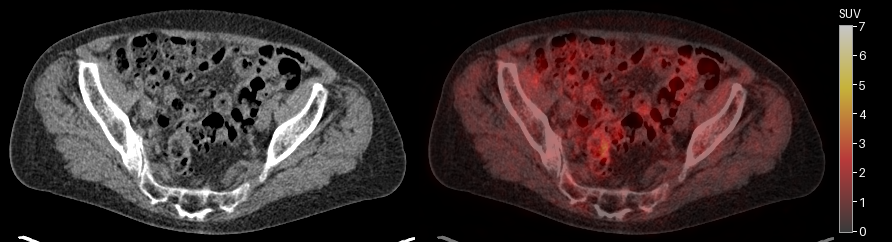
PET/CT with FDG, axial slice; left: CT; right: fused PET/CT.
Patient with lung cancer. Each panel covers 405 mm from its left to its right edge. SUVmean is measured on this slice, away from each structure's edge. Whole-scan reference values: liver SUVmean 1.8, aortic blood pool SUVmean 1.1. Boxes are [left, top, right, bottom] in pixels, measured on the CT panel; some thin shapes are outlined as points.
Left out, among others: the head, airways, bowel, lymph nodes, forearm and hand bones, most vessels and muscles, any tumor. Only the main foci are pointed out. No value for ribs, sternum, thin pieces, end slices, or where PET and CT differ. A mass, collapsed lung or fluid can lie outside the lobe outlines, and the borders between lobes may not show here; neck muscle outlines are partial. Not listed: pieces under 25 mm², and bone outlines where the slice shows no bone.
Pelvis.
| Structure | Location | Uptake |
|---|---|---|
| left iliac artery | [263, 100, 270, 109] | - |
| right iliac artery | [142, 95, 150, 102] | - |
| left iliac vein | [256, 109, 270, 129] | - |
| right iliac vein | [140, 103, 155, 117] | - |
| left gluteus maximus | outline 317,155 350,158 353,165 345,173 319,185 285,194 255,210 243,210 242,203 246,198 277,175 | mean SUV 0.6 |
| right gluteus maximus | outline 59,135 84,141 98,150 138,183 139,190 147,198 147,205 132,202 110,186 74,173 57,151 54,138 | mean SUV 0.7 |
| left gluteus medius | [293, 97, 370, 160] | mean SUV 0.9 |
| right gluteus medius | outline 48,70 55,70 56,88 61,99 110,149 78,134 54,133 46,126 37,103 37,84 | mean SUV 0.8 |
| left gluteus minimus | outline 337,90 347,92 349,102 319,136 302,145 326,113 331,95 | mean SUV 0.6 |
| right gluteus minimus | outline 65,63 73,69 78,91 98,121 98,128 77,111 63,91 60,66 | mean SUV 0.7 |
| left iliopsoas muscle | outline 323,70 330,72 332,79 316,83 301,108 292,116 277,119 269,106 271,97 287,94 300,81 | mean SUV 1.2 |
| right iliopsoas muscle | outline 82,52 107,61 118,70 125,83 138,84 141,89 138,99 127,108 117,105 103,86 99,70 83,59 | mean SUV 1.5 |
| left iliac bone | outline 316,84 327,90 318,122 287,156 269,166 264,179 260,180 274,132 280,124 299,113 | mean SUV 1.2 |
| right iliac bone | outline 79,61 95,64 105,93 124,112 128,125 138,137 141,144 139,174 136,170 128,170 119,150 109,142 86,103 80,89 | mean SUV 1.1 |
| sacrum | outline 145,163 153,180 163,187 188,191 207,189 222,194 247,183 248,190 232,211 223,210 218,202 213,202 210,204 212,210 202,220 185,214 180,216 173,205 178,197 171,194 167,199 153,203 142,190 140,180 | mean SUV 0.7 |